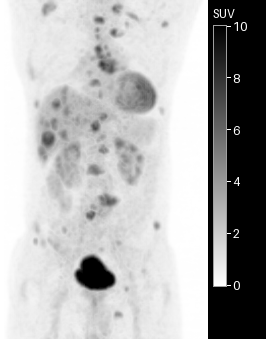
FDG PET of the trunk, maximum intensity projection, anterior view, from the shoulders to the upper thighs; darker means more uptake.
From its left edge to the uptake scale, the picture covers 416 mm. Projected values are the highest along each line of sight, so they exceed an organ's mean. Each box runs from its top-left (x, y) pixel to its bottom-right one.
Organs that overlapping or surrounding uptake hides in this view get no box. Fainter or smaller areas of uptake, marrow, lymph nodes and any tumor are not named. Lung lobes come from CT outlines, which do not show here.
Visible uptake, head to foot:
- Heart: (81, 64) to (157, 117); peak SUV 7.5 in this picture
- Liver: (34, 86) to (118, 167); projected value about SUV 2.7
- Spleen: (114, 116) to (158, 150); projected value about SUV 1.9
- Left kidney: (110, 134) to (146, 188); peak SUV 5.4 in this picture
- Right kidney: (52, 138) to (84, 189); peak SUV 4.8 in this picture
An area of increased uptake lies in the chest, near the midline, covering (93, 43) to (119, 72); peak SUV 7.7 in this picture. Focal uptake over the spine, at (98, 194) to (116, 207): peak SUV 6.6 in this picture. There is a focus of increased uptake over the spine (peak SUV 6.5 in this picture), at (93, 16) to (104, 24). Focal uptake over the spine, at (85, 211) to (95, 221): peak SUV 6.5 in this picture. Focal uptake over the sternum, at (110, 28) to (122, 38): peak SUV 6.2 in this picture. There is a focus of increased uptake in the lower neck, left of the midline (peak SUV 5.7 in this picture), at (111, 4) to (122, 14). At the edge of a vertebra, degenerative change or muscle can take up FDG; infection, inflammation or a tumor can look the same.
Further areas of uptake project over the abdomen or pelvis at (73, 254) to (116, 291), (41, 130) to (55, 149), (90, 119) to (100, 132), (51, 100) to (61, 109), (50, 118) to (57, 129) and (59, 130) to (67, 140); highest among them: peak over SUV 10, where the scale ends.